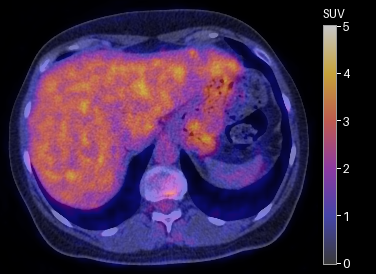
PET/CT with FDG, transverse slice; PET fused with CT.
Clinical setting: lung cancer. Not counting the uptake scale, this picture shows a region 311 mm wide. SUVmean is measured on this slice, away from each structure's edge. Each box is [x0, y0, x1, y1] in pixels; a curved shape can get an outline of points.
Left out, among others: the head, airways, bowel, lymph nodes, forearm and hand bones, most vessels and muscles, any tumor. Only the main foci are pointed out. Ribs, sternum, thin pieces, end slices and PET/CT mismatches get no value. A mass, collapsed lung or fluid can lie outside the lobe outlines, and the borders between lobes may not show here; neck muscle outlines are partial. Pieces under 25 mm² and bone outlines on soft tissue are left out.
Level of the lung bases and upper abdomen.
Liver [29, 46, 235, 207]: mean SUV 2.8. Lower lobe of the left lung, outline 249,52 272,72 285,106 291,147 282,179 268,204 249,216 223,219 206,213 195,204 181,164 181,152 189,158 199,177 215,188 229,191 251,186 272,170 283,151 283,112 264,72 247,67 244,55, mean SUV 0.6, well below the liver. The lower lobe of the right lung is at outline 149,146 152,146 151,153 138,180 137,207 112,227 86,228 76,224 59,213 42,191 69,208 81,211 100,208 121,191 130,163, mean SUV 0.7, well below the liver. The upper lobe of the left lung is at [227, 40, 249, 54]. The spleen is at [206, 155, 262, 187], mean SUV 1.3, below the liver. The stomach with its contents is at [166, 72, 232, 153], mean SUV 2.5, similar to the liver. The aorta is at [153, 140, 178, 164], mean SUV 1.8, below the liver. IVC at [123, 135, 132, 145]. The left paraspinal muscles are at [173, 215, 234, 244], mean SUV 0.9. Right paraspinal muscles [107, 218, 163, 250]: mean SUV 0.9. Vertebra at [146, 172, 186, 200] and [153, 211, 180, 230]. Right ribs at [41, 60, 48, 71] and [24, 103, 29, 117] and [24, 152, 31, 173] and [53, 211, 72, 227] and [103, 228, 117, 234]. Left ribs: [255, 51, 271, 65] and [283, 94, 289, 110] and [289, 146, 295, 165] and [255, 205, 271, 219] and [209, 217, 223, 224].